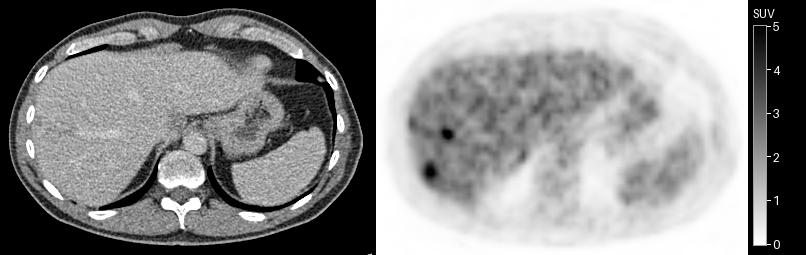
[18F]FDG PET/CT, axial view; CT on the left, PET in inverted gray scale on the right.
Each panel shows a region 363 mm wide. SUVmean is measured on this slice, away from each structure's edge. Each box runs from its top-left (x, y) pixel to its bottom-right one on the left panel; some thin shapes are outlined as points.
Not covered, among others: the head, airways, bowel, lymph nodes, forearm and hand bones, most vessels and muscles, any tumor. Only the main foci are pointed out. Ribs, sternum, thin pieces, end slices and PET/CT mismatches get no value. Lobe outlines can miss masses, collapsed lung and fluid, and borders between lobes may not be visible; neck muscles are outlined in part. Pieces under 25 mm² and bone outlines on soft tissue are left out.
Level of the lung bases and upper abdomen.
Structures:
Liver: (36, 51) to (262, 205) and (33, 131) to (57, 171); SUVmean 2.3
Left lower lobe: (209, 168) to (248, 208) and (323, 83) to (336, 133)
Right lower lobe: outline (155, 169) (156, 174) (151, 184) (134, 202) (119, 207) (103, 208) (142, 188)
Right middle lobe: (86, 46) to (103, 51)
Left upper lobe: (297, 60) to (319, 80)
Spleen: (230, 128) to (325, 205); SUVmean 1.7, below the liver
Stomach: (204, 91) to (283, 156); SUVmean 1.6, below the liver
Right ventricle: (250, 57) to (268, 71)
Aorta: (183, 132) to (206, 154); SUVmean 1.8, below the liver
Inferior vena cava: (152, 123) to (168, 140)
Left deep back muscles: (187, 206) to (243, 233); SUVmean 0.7
Right deep back muscles: (118, 205) to (176, 230); SUVmean 0.7
Vertebra: (160, 174) to (203, 188) and outline (169, 200) (181, 206) (192, 201) (193, 203) (199, 203) (199, 207) (187, 210) (183, 215) (181, 224) (176, 211) (163, 207) (163, 203)
Right ribs: (67, 43) to (77, 54) and (35, 66) to (46, 82) and (27, 106) to (32, 122) and (27, 140) to (32, 157) and (44, 181) to (62, 199) and (90, 211) to (116, 219)
Left ribs: (291, 47) to (302, 57) and (326, 72) to (337, 88) and (337, 115) to (343, 131) and (329, 152) to (337, 170) and (292, 195) to (309, 208) and (240, 212) to (264, 220)
There is a focus of increased uptake in the lower chest or upper abdomen, right of the midline (peak above SUV 5, the top of the scale), at (65, 128) to (76, 139). Focal uptake in the lower chest or upper abdomen, right of the midline, at (49, 164) to (60, 178): peak above SUV 5, the top of the scale.